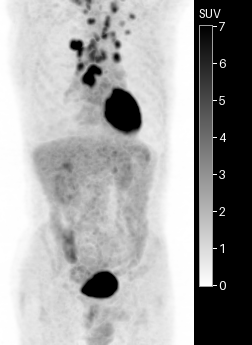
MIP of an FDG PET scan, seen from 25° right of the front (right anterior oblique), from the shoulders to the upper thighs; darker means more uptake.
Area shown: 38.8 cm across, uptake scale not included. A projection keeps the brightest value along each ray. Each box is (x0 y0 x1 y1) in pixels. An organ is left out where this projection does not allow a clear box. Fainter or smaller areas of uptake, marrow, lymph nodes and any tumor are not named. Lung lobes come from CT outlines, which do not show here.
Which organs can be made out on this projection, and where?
The heart is at (82 77 144 140), peak above the display maximum of SUV 7. The liver is at (31 134 144 209), around SUV 2.5 as projected. The left kidney is at (106 149 138 194), SUV up to 4.1 here. Right kidney, (44 157 81 213), SUV up to 4.6 here. Bladder, (78 269 120 300), peak above the display maximum of SUV 7.
There is a focus of increased uptake in the chest, right of the midline (peak above the display maximum of SUV 7), at (79 63 103 86). Increased uptake in the chest, right of the midline covers (69 38 108 74) (peak above the display maximum of SUV 7). Focal uptake in the chest, left of the midline, at (112 52 121 63): peak above the display maximum of SUV 7. A focus of increased uptake lies in the chest, left of the midline, at (100 31 119 50); SUV up to 6.6 here. There is a focus of increased uptake in the lower neck or upper chest, near the midline (SUV up to 6.2 here), at (86 17 96 25). Focal uptake in the lower neck, left of the midline, at (110 2 118 14): SUV up to 6.0 here.
Further increased uptake at (63 236 73 245) and (69 248 76 260) (highest among them: SUV up to 4.8 here) lies outside the named organs, though on this projection it may overlap them.